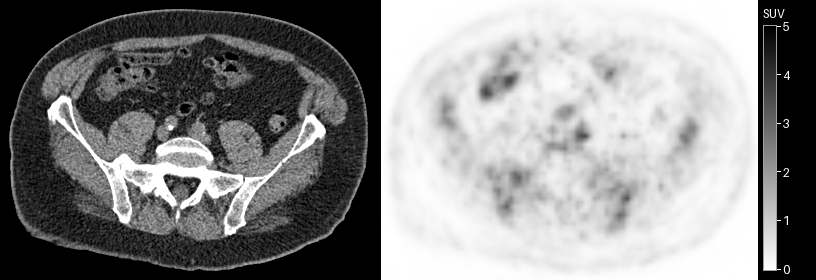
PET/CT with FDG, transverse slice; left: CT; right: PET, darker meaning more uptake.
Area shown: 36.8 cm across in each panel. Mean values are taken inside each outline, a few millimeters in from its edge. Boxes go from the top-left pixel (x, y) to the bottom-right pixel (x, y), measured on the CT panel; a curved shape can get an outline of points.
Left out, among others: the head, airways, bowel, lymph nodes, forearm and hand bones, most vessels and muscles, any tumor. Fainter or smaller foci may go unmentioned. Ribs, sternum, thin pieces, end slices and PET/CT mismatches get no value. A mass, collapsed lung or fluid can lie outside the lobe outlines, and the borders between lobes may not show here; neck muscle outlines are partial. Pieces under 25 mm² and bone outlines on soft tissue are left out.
Pelvis.
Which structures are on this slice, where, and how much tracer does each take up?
Left iliac artery at (197, 122) to (206, 130). Right iliac artery: (164, 116) to (177, 129). Left iliac vein at (190, 124) to (211, 144). Right iliac vein at (157, 125) to (168, 140). The left paraspinal muscles are at (183, 205) to (219, 238), mean SUV 0.7. Right paraspinal muscles (135, 199) to (171, 232): mean SUV 0.7. Left gluteus maximus (253, 211) to (288, 230): mean SUV 0.5. Right gluteus maximus, (72, 191) to (109, 218), mean SUV 0.4. Left gluteus medius (250, 142) to (320, 213): mean SUV 0.8. Right gluteus medius, (50, 125) to (109, 200), mean SUV 0.8. Left iliopsoas muscle, (220, 122) to (300, 173), mean SUV 0.6. The right iliopsoas muscle is at (76, 113) to (152, 156), mean SUV 0.6. Left iliac bone, outline (306, 114) (314, 114) (325, 128) (322, 138) (290, 156) (254, 191) (243, 213) (245, 224) (226, 235) (224, 216) (246, 177) (262, 176) (277, 166) (297, 141), mean SUV 2.0. The right iliac bone is at outline (63, 94) (71, 99) (75, 124) (92, 149) (106, 162) (122, 156) (119, 169) (131, 204) (131, 215) (126, 224) (121, 223) (113, 210) (112, 188) (103, 168) (63, 124) (49, 118) (50, 105), mean SUV 1.8. Sacrum (120, 156) to (242, 213): mean SUV 1.5. Vertebra, (157, 137) to (212, 160), mean SUV 1.7.